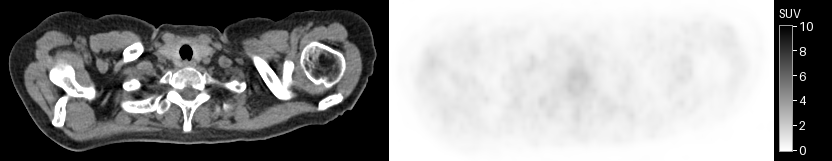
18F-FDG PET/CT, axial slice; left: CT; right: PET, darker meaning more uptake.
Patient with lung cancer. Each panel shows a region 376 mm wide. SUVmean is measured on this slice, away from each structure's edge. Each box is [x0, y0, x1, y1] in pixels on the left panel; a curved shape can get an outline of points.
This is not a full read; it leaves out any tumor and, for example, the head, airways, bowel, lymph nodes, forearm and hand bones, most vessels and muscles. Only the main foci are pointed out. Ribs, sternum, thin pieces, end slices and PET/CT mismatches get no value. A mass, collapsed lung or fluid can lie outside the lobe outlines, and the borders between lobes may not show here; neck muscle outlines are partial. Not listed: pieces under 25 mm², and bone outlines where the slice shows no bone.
Lower neck and top of the chest.
| Structure | Location | Uptake |
|---|---|---|
| left thyroid lobe | [184, 39, 210, 61] | - |
| right thyroid lobe | [162, 39, 183, 64] | SUVmean about 0.8 |
| left deep back muscles | [193, 104, 219, 126] | SUVmean about 0.8 |
| right deep back muscles | [157, 106, 182, 125] | SUVmean about 0.8 |
| left clavicle | outline 255,58 262,60 286,87 293,90 295,94 292,98 282,99 273,93 259,71 | SUVmean about 0.6 |
| right clavicle | [123, 43, 142, 62] | - |
| left humerus | [301, 42, 344, 87] | SUVmean about 0.4 |
| right humerus | [52, 56, 71, 69] | - |
| left scapula | [319, 93, 341, 108] and [281, 62, 293, 88] | - |
| right scapula | [49, 68, 95, 125] | SUVmean about 0.9 |
| vertebrae (parts of two levels) | [170, 68, 204, 90] and outline 170,93 177,94 185,102 192,102 199,94 209,96 209,99 193,111 190,130 184,130 184,113 180,105 168,99 and [158, 100, 169, 113] | SUVmean about 1.9 |
| right ribs | [160, 73, 169, 82] and [124, 80, 139, 90] and [123, 98, 158, 111] | - |
| left rib | [225, 81, 245, 93] | - |